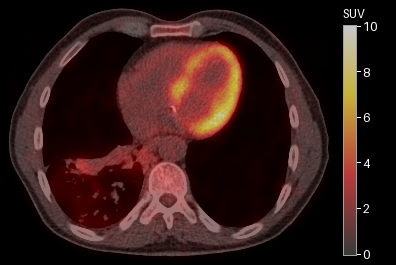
FDG PET/CT, axial view; PET fused with CT.
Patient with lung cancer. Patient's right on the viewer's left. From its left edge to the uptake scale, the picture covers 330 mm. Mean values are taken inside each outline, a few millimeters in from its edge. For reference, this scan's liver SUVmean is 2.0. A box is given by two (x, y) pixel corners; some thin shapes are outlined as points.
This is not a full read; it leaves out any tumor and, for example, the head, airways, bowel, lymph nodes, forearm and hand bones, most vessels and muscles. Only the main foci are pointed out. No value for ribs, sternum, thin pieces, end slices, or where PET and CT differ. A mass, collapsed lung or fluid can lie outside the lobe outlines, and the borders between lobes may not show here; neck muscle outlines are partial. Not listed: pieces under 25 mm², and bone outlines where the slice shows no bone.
Chest.
Lower lobe of the left lung (186, 91)-(290, 225): mean SUV 0.4, well below the liver. Lower lobe of the right lung, (58, 191)-(139, 228) and (57, 125)-(131, 155) and (97, 166)-(142, 181) and (45, 162)-(59, 175), mean SUV 1.4, below the liver. Middle lobe of the right lung, (43, 32)-(142, 162), mean SUV 0.5, well below the liver. Upper lobe of the left lung outline (222, 32) (244, 37) (258, 46) (278, 72) (282, 90) (260, 91) (238, 105) (245, 79) (242, 60) (233, 48) (211, 38): mean SUV 0.4, well below the liver. Heart muscle outline (217, 43) (233, 49) (241, 60) (244, 72) (241, 95) (224, 125) (205, 135) (197, 135) (189, 128) (201, 128) (214, 122) (231, 99) (237, 79) (232, 57) (224, 50) (211, 51) (199, 63) (190, 85) (173, 107) (168, 104) (168, 97) (192, 59): mean SUV 5.8, well above the liver. Left atrium: (163, 114)-(187, 128). The right atrium is at (115, 74)-(165, 133), mean SUV 1.6, below the liver. Left ventricle, (174, 51)-(236, 127), mean SUV 3.2, above the liver. Right ventricle (137, 42)-(210, 99): mean SUV 2.0, similar to the liver. The aorta is at (158, 136)-(187, 161), mean SUV 1.6, below the liver. Left paraspinal muscles, (174, 217)-(216, 241), mean SUV 0.9. The right paraspinal muscles are at (122, 217)-(164, 241), mean SUV 0.9. The sternum is at (153, 25)-(185, 36). Vertebrae (parts of two levels) (140, 162)-(196, 222) and (163, 214)-(173, 227): mean SUV 2.4. Right ribs at (60, 43)-(82, 65) and (40, 88)-(50, 107) and (35, 128)-(42, 148) and (38, 172)-(50, 201) and outline (146, 193) (149, 200) (133, 221) (121, 230) (119, 226) (122, 221) and (71, 226)-(102, 239). The left ribs are at (275, 63)-(288, 87) and (289, 106)-(298, 127) and (288, 146)-(298, 170) and (274, 185)-(290, 213) and (197, 209)-(217, 230) and (232, 225)-(261, 238).
There is a focus of increased uptake in the chest, right of the midline (SUV up to 3.0 here), at (138, 150)-(148, 161).